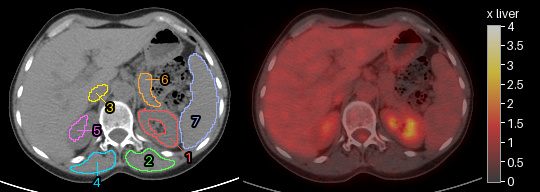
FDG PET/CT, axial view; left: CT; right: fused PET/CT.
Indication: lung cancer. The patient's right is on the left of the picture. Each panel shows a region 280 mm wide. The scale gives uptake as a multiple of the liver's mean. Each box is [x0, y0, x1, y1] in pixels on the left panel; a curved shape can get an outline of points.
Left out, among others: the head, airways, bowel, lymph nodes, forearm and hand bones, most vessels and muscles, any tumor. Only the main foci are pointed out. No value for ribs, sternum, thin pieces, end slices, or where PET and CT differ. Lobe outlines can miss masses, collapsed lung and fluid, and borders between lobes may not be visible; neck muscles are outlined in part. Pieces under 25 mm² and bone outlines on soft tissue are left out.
Abdomen.
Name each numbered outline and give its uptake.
1: left kidney, about 1.6 x liver
2: left paraspinal muscles, about 0.3 x liver
3: IVC
4: right paraspinal muscles, about 0.3 x liver
5: right kidney
6: pancreas, about 0.8 x liver
7: spleen, about 0.7 x liver
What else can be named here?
Right adrenal: [88, 102, 96, 107]
Liver: [21, 25, 161, 157]; mean uptake on this slice 1.0 times the whole liver's mean
Stomach with its contents: [144, 28, 183, 66]; about 0.6 x liver
Aorta: [112, 82, 134, 100]; about 0.8 x liver
Portal or splenic vein: [85, 66, 92, 74]
Vertebra: [100, 102, 142, 150]; about 0.7 x liver
Right ribs: [25, 57, 32, 69] and [18, 87, 21, 96] and [17, 112, 20, 124] and [96, 133, 102, 140] and [33, 147, 46, 157] and [71, 157, 83, 162]
Left ribs: [204, 50, 212, 64] and [216, 78, 221, 87] and [220, 100, 223, 112] and [134, 131, 147, 141] and [197, 138, 208, 149] and [162, 152, 172, 155]
On PET there is increased uptake at [147, 120, 152, 125] and [162, 120, 171, 136], in or next to the left kidney (highest among them: up to 2.5 x liver).